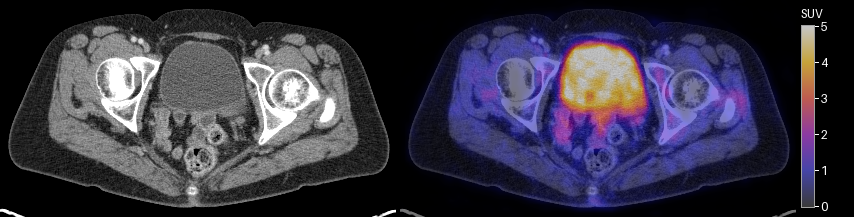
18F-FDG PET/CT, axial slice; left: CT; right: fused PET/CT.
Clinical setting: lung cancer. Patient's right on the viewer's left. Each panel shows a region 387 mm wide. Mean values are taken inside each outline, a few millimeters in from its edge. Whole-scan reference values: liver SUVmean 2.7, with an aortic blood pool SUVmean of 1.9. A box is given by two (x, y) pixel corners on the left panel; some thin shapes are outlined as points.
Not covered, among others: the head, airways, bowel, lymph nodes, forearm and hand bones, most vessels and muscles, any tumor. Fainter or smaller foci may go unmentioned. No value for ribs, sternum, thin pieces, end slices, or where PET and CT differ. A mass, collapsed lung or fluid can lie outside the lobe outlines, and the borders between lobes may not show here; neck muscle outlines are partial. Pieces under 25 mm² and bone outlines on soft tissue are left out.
Pelvis.
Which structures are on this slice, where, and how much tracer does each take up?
Outlined structures:
- Urinary bladder: (160, 41)-(242, 109); peak over SUV 5, where the scale ends
- Left femoral artery: (262, 46)-(269, 52)
- Right external iliac or femoral artery: (132, 36)-(141, 43)
- Left femoral vein: (255, 49)-(263, 57)
- Right external iliac or femoral vein: (142, 42)-(149, 51)
- Left gluteus maximus: outline (342, 121) (349, 121) (354, 127) (355, 138) (349, 148) (231, 188) (218, 185) (218, 179) (224, 173) (268, 150) (331, 132); SUVmean about 0.7
- Right gluteus maximus: outline (55, 107) (151, 162) (171, 179) (174, 184) (172, 192) (159, 191) (98, 158) (62, 145) (50, 131) (51, 113); SUVmean about 0.6
- Right gluteus medius: (56, 62)-(78, 114); SUVmean about 0.9
- Right gluteus minimus: (75, 79)-(97, 111)
- Left iliopsoas: (272, 46)-(303, 66); SUVmean about 0.8
- Right iliopsoas: (101, 35)-(135, 54); SUVmean about 0.8
- Left acetabulum, superior pubic ramus and ischium: outline (244, 62) (271, 67) (274, 72) (264, 87) (267, 103) (295, 113) (288, 125) (264, 143) (259, 143) (264, 116) (256, 86) (247, 77); SUVmean about 1.2
- Right hip bone around the acetabulum: outline (135, 56) (158, 61) (158, 68) (141, 93) (135, 113) (137, 131) (132, 131) (105, 109) (102, 99) (120, 98) (130, 91) (133, 81) (135, 86) (138, 83) (138, 70) (130, 66) (130, 58); SUVmean about 0.9
- Coccyx or lowest sacrum: (188, 186)-(195, 194)
- Left femur: (269, 69)-(335, 122); SUVmean about 0.5
- Right femur: (96, 58)-(134, 100); SUVmean about 0.3